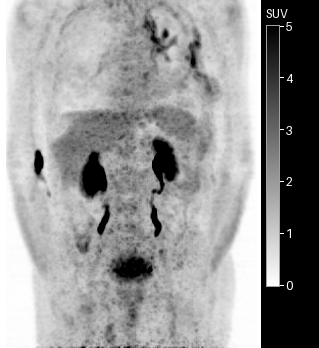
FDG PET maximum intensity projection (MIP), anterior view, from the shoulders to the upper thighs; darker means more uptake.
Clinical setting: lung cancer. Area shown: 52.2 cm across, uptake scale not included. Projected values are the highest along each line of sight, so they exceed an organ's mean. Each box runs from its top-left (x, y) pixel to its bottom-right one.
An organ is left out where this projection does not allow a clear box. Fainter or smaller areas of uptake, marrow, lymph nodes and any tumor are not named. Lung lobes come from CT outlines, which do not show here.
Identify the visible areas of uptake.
[{"structure": "spleen", "location": "(152, 103) to (199, 146)", "uptake": "projected value about SUV 2.5"}, {"structure": "liver", "location": "(51, 106) to (143, 192)", "uptake": "projected value about SUV 2.6"}, {"structure": "left kidney", "location": "(146, 133) to (182, 186)", "uptake": "peak over SUV 5, where the scale ends"}, {"structure": "right kidney", "location": "(74, 143) to (107, 200)", "uptake": "peak over SUV 5, where the scale ends"}]
An area of increased uptake lies in the chest, left of the midline, covering (185, 40) to (201, 69); peak over SUV 5, where the scale ends. An area of increased uptake lies in the chest, left of the midline, covering (141, 14) to (175, 56); peak over SUV 5, where the scale ends. There is a focus of increased uptake in the chest, left of the midline (peak SUV 3.7 in this picture), at (194, 70) to (202, 78). A focus of increased uptake lies in the chest, left of the midline, at (194, 34) to (199, 39); peak SUV 3.4 in this picture. A focus of increased uptake lies in the chest, left of the midline, at (205, 80) to (211, 93); peak SUV 3.4 in this picture.
Further increased uptake at (34, 149) to (43, 176) (peak over SUV 5, where the scale ends) lies outside the named organs, though on this projection it may overlap them. There is also increased uptake at (103, 203) to (109, 215) on this projection (peak over SUV 5, where the scale ends).